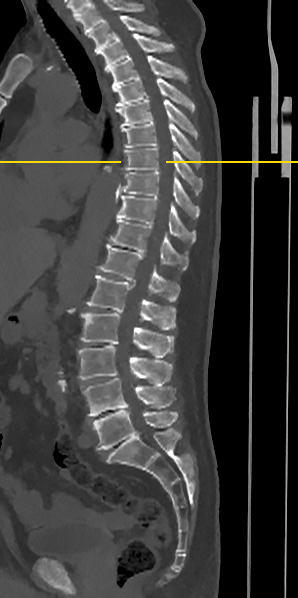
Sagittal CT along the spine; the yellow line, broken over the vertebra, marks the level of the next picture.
Level: T8.
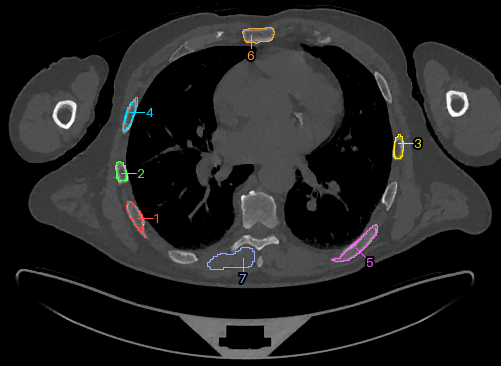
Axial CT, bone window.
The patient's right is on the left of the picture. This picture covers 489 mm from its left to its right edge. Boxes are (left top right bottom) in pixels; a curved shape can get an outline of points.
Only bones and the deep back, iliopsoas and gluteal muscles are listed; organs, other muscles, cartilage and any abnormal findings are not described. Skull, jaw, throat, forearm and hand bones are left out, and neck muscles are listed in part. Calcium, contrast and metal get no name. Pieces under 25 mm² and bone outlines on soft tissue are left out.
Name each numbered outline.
1: right 7th rib
2: right 6th rib
3: left 6th rib
4: right 5th rib
5: left 8th rib
6: sternum
7: right deep back muscles
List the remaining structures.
Part of T7: (257 258 262 266)
T8 vertebra: (241 190 277 227) and (233 236 277 250)
Left 5th rib: (374 70 391 101)
Left 7th rib: (383 181 397 209)
Right 4th rib: (172 42 192 58)
Right 8th rib: (166 250 196 263)
Left humerus: (446 89 468 115)
Right humerus: (52 100 75 128)
Left deep back muscles: (266 247 309 269)